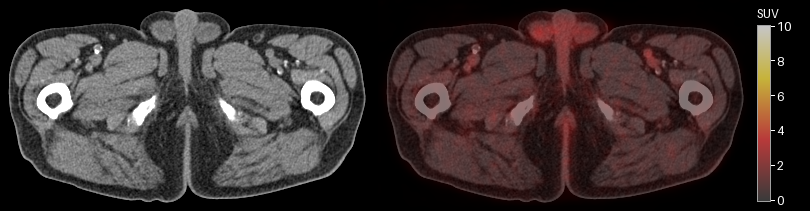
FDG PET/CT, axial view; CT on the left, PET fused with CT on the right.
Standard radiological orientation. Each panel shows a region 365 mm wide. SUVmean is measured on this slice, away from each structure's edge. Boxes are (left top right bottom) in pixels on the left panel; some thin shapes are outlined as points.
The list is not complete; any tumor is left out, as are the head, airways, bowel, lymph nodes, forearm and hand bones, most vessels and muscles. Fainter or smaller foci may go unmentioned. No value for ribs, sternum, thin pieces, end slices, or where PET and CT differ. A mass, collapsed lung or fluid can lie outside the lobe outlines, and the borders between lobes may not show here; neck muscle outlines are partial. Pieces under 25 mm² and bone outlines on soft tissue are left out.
Pelvis.
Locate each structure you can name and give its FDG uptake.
The left gluteus maximus is at (219 130 319 183), SUVmean 0.8. Right gluteus maximus (46 130 159 186): SUVmean 0.8. Left ischium: (219 99 234 120). The right ischium is at (132 96 154 124). Left femur (301 80 334 115): SUVmean 0.7. The right femur is at (37 82 72 118), SUVmean 0.7.